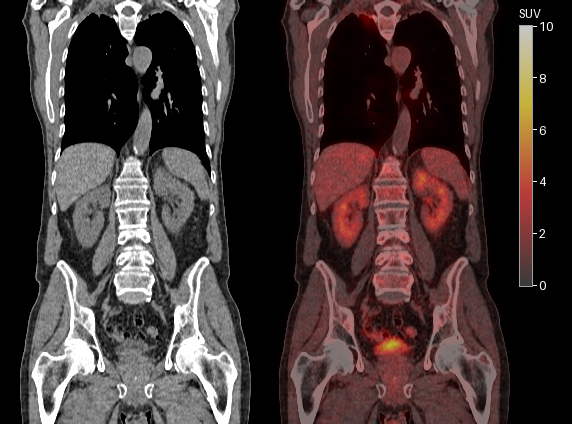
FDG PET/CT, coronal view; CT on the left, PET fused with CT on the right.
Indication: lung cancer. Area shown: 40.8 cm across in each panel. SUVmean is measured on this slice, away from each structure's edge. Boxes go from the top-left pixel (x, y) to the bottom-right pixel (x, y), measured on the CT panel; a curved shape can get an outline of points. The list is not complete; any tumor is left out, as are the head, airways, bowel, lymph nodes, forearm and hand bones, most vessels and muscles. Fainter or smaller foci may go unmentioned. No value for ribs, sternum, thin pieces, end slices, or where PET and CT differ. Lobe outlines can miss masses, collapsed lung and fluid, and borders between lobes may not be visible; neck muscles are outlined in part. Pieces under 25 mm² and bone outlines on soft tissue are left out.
The plane lies in the middle of the trunk.
On this slice:
Right adrenal: (110, 171) to (111, 177)
Bladder: (117, 340) to (148, 354); SUV up to 7.2 here
Left kidney: (154, 169) to (193, 230); mean SUV 3.2
Right kidney: (72, 186) to (109, 247); mean SUV 3.2
Liver: (56, 143) to (113, 209); mean SUV 2.1
Lower lobe of the left lung: (143, 58) to (209, 172); mean SUV 0.4
Lower lobe of the right lung: (61, 60) to (137, 153); mean SUV 0.4
Upper lobe of the left lung: (134, 11) to (195, 67); mean SUV 0.3
Upper lobe of the right lung: (65, 13) to (126, 80); mean SUV 0.3
Spleen: (162, 146) to (208, 198); mean SUV 2.0
Aorta: (132, 105) to (151, 153) and (132, 47) to (151, 74); mean SUV 1.4
Pulmonary artery: (159, 73) to (162, 83)
Left paraspinal muscles: (137, 0) to (142, 1)
Right paraspinal muscles: (110, 0) to (121, 3)
Left gluteus medius: (202, 266) to (231, 346); mean SUV 0.8
Right gluteus medius: (32, 268) to (62, 354); mean SUV 0.9
Left gluteus minimus: outline (198, 300) (203, 300) (206, 324) (213, 337) (219, 343) (219, 350) (212, 348) (199, 329) (196, 316); mean SUV 0.9
Right gluteus minimus: outline (65, 300) (69, 306) (70, 316) (64, 339) (60, 344) (46, 352) (44, 349) (59, 325); mean SUV 1.1
Left psoas muscle: (150, 193) to (173, 275); mean SUV 1.0
Left iliacus muscle: (175, 272) to (186, 301)
Right psoas muscle: (93, 206) to (114, 273); mean SUV 0.8
Right iliopsoas muscle: (77, 278) to (94, 305)
Left iliac bone and acetabulum: outline (199, 257) (206, 257) (208, 261) (198, 278) (198, 294) (195, 308) (198, 333) (203, 338) (202, 346) (187, 346) (178, 354) (173, 354) (170, 361) (175, 364) (176, 369) (173, 365) (170, 369) (165, 369) (165, 360) (174, 331) (174, 310) (176, 306) (186, 304) (190, 297) (190, 285) (187, 282) (187, 278); mean SUV 1.0
Left ischiopubic ramus: (145, 383) to (153, 397)
Right iliac bone and acetabulum: outline (58, 261) (64, 261) (76, 280) (75, 292) (78, 303) (85, 308) (89, 308) (93, 313) (94, 337) (103, 362) (103, 370) (98, 370) (96, 358) (94, 357) (93, 359) (85, 350) (69, 348) (65, 344) (70, 329) (71, 310) (65, 276) (57, 265); mean SUV 1.0
Right ischiopubic ramus: (117, 383) to (125, 397)
Right clavicle: (60, 0) to (71, 5)
Left femur: (176, 341) to (236, 423); mean SUV 0.5
Right femur: (32, 345) to (93, 423); mean SUV 0.5
Left humerus: (206, 0) to (219, 8)
Left scapula: outline (184, 0) (205, 0) (209, 8) (217, 11) (216, 67) (207, 40) (206, 30) (196, 8) (194, 5) (186, 7) and (217, 81) to (220, 98); mean SUV 0.8
Right scapula: outline (63, 4) (69, 8) (69, 14) (65, 20) (56, 26) (50, 39) (48, 95) (53, 111) (53, 121) (50, 121) (45, 100) (45, 75) (49, 59) (48, 23) (56, 16) and (31, 0) to (45, 8); mean SUV 1.1
Vertebrae (parts of 10 levels): (126, 0) to (130, 1) and (115, 2) to (141, 8) and (116, 9) to (137, 33) and (122, 34) to (133, 40) and (116, 161) to (145, 181) and (114, 186) to (148, 203) and (115, 208) to (147, 228) and (117, 229) to (149, 243) and (126, 244) to (142, 249) and (116, 251) to (153, 269) and (113, 272) to (154, 294); mean SUV 2.0
Right ribs: (114, 15) to (117, 22) and (68, 23) to (76, 37) and (62, 49) to (66, 61) and (60, 69) to (64, 80) and (59, 88) to (62, 97) and (60, 105) to (64, 117) and (59, 124) to (64, 136) and (55, 148) to (60, 160) and (51, 171) to (55, 183) and (51, 203) to (55, 213)
Left ribs: (166, 4) to (173, 8) and (137, 15) to (139, 20) and (183, 21) to (192, 35) and (196, 47) to (201, 59) and (199, 66) to (203, 78) and (202, 86) to (206, 95) and (203, 103) to (206, 113) and (204, 122) to (207, 134) and (206, 144) to (210, 157) and (211, 171) to (214, 181) and (210, 204) to (213, 213)
On PET there is increased uptake at (159, 173) to (166, 185), (178, 210) to (183, 219) and (179, 188) to (184, 192), in or next to the left kidney (highest among them: SUV up to 5.2 here). Increased uptake in or close to the right kidney lies at (79, 218) to (92, 234) and (82, 204) to (87, 209); highest among them: SUV up to 4.7 here.
There is a focus of increased uptake in the chest, right of the midline, next to a right rib and the upper lobe of the right lung (SUV up to 3.0 here), at (110, 17) to (113, 18).